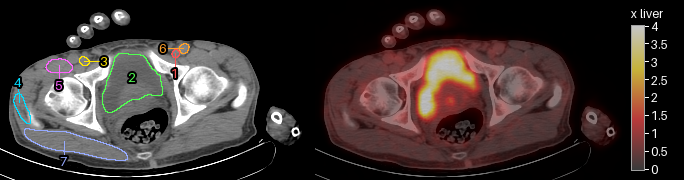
[18F]FDG PET/CT, transverse slice; left: CT; right: fused PET/CT.
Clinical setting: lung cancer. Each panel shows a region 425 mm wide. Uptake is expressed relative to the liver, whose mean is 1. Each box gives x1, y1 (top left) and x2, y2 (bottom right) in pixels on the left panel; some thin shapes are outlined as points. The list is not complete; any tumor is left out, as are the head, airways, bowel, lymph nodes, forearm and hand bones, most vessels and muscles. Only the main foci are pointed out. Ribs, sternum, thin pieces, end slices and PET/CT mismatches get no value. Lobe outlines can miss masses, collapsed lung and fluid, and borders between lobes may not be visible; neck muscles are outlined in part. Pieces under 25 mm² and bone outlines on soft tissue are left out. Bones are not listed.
Pelvic level.
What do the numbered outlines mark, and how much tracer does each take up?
1: left femoral vein
2: urinary bladder, peak above 4 times the liver's mean, the top of the scale
3: right femoral vein
4: right gluteus medius
5: right iliopsoas, mean uptake 0.5 times the liver's
6: left femoral artery
7: right gluteus maximus, mean uptake 0.3 times the liver's
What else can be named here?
Right femoral artery: x1=68 y1=54 x2=77 y2=63
Left gluteus maximus: x1=161 y1=108 x2=245 y2=155; mean uptake 0.3 times the liver's
Right gluteus minimus: x1=31 y1=105 x2=39 y2=115
Left iliopsoas: x1=184 y1=48 x2=209 y2=64; mean uptake 0.3 times the liver's